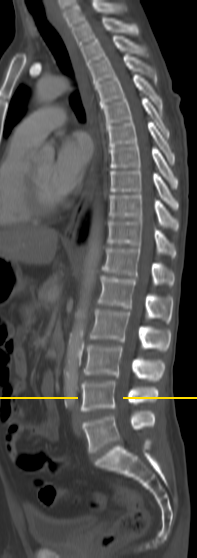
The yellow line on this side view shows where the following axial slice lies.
Level: L4.
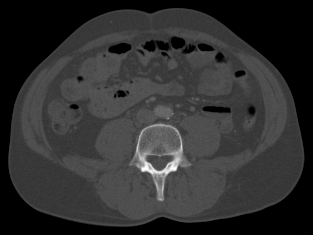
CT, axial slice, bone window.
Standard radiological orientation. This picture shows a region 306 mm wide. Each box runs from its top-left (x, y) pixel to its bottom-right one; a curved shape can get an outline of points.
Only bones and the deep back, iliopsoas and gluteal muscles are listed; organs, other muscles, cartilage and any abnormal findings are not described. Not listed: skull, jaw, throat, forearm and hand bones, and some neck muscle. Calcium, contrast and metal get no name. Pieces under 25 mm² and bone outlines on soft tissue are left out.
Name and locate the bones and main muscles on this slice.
L4 vertebra at (130, 123) to (189, 199). Left deep back muscles at (167, 168) to (223, 213). Right deep back muscles: (98, 171) to (154, 215). Left psoas: (183, 116) to (218, 155). The right psoas is at (96, 119) to (134, 159).